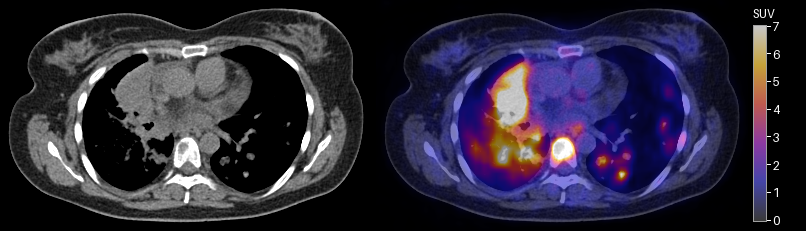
[18F]FDG PET/CT, axial slice; left: CT; right: fused PET/CT.
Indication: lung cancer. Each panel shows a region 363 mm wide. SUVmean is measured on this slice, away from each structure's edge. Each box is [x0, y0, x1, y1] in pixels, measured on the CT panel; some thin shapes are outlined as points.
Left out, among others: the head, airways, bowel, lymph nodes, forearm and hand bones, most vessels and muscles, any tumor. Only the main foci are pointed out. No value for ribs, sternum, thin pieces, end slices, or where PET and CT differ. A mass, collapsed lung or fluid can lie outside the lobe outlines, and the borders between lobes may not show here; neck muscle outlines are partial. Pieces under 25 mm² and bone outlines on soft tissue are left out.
Thoracic level.
Outlined structures:
Left lower lobe: [211, 121, 305, 191]; SUVmean 0.9
Right lower lobe: outline 103,115 103,137 91,131 88,135 94,158 107,168 128,172 136,181 153,178 150,182 125,190 112,185 95,170 86,151 83,120 and [168, 137, 173, 148]
Left upper lobe: [222, 46, 307, 128]; SUVmean 0.8
Right upper lobe: outline 135,55 142,55 144,59 120,76 111,89 111,103 105,114 83,119 86,103 97,83 104,80 117,64
Left atrium: [183, 107, 205, 122]
Aorta: [162, 66, 193, 96] and [199, 132, 219, 154]; SUVmean 1.6
Main pulmonary artery: [195, 60, 224, 90]; SUVmean 1.3
Left deep back muscles: [192, 186, 222, 203]; SUVmean 1.2
Right deep back muscles: [155, 184, 184, 202]; SUVmean 1.0
Left scapula: [305, 136, 330, 169]
Right scapula: [48, 142, 81, 179]
Sternum: [181, 45, 206, 56]
Vertebrae (parts of two levels): [174, 138, 199, 167] and [163, 174, 216, 188] and [185, 192, 188, 202]
Right ribs: [89, 67, 104, 83] and [78, 94, 85, 111] and [75, 124, 81, 142] and [83, 157, 99, 183]
Left ribs: [280, 55, 298, 70] and [306, 95, 313, 114] and [302, 132, 308, 151] and [262, 168, 293, 196]
Increased uptake in the chest, right of the midline, next to the right lower lobe and the right upper lobe covers [94, 61, 198, 177] (peak above SUV 7, the top of the scale). There is a focus of increased uptake in the left lung field, in or next to the left lower lobe (peak SUV 6.9 in this picture), at [239, 167, 251, 181]. Focal uptake in the left lung field, in or next to the left lower lobe, at [221, 154, 235, 167]: peak SUV 5.5 in this picture. Focal uptake in the chest, near the midline, next to the aorta and the left atrium, at [195, 126, 206, 135]: peak SUV 4.3 in this picture. There is a focus of increased uptake in the left lung field, in or next to the left lower lobe (peak SUV 3.6 in this picture), at [240, 152, 251, 162].